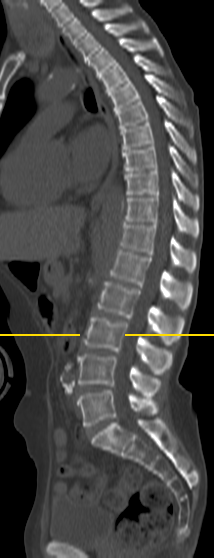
Sagittal CT along the spine; the yellow line, broken over the vertebra, marks the level of the next picture.
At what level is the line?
The line crosses the L3 vertebral body.
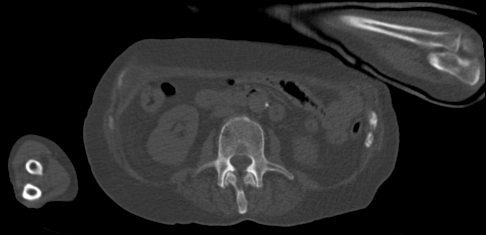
Transverse CT slice, bone window.
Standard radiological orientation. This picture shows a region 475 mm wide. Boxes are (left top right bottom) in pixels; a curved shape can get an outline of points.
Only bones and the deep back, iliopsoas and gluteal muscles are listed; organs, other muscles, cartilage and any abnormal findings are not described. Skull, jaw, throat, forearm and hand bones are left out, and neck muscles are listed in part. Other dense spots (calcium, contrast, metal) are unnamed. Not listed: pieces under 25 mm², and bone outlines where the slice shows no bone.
Labeled structures:
- Part of L2: (237 190 247 212) and (225 172 236 184) and (245 173 254 184)
- L3 vertebra: outline 242,116 261,125 264,157 284,167 293,178 268,169 262,175 261,186 257,186 255,176 245,171 252,163 245,154 234,154 228,159 234,171 225,172 222,186 217,183 218,173 213,166 195,172 198,167 217,158 218,138 223,125 229,119
- Left 10th rib: (369 112 376 126)
- Left 11th rib: (365 132 373 146)
- Left humerus: (460 38 473 53)
- Left deep back muscles: (249 176 299 212)
- Right deep back muscles: (182 176 234 212)
- Left psoas: (269 132 279 158)
- Right psoas: (202 132 213 160)